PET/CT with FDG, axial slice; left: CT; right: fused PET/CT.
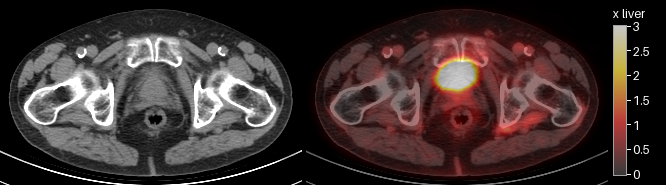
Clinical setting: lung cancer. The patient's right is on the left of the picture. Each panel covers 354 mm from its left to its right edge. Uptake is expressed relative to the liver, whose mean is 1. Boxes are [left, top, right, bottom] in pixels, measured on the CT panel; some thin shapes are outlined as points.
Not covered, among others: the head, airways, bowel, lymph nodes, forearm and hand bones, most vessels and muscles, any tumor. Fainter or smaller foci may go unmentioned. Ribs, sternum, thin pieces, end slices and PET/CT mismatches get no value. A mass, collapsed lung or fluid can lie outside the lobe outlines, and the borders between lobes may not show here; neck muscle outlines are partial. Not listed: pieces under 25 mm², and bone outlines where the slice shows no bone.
Pelvic level.
Outlined structures:
- Urinary bladder: [144, 67, 159, 76]
- Left femoral artery: [218, 46, 227, 55]
- Right femoral artery: [76, 47, 85, 56]
- Left femoral vein: [207, 43, 217, 54]
- Right femoral vein: [87, 46, 96, 55]
- Left gluteus maximus: [168, 130, 261, 164]; mean uptake 0.3 times the liver's
- Right gluteus maximus: [41, 128, 135, 164]; mean uptake 0.3 times the liver's
- Left iliopsoas: [228, 56, 251, 79]; mean uptake 0.5 times the liver's
- Right iliopsoas: [51, 57, 74, 77]; mean uptake 0.3 times the liver's
- Left acetabulum and ischium: [193, 80, 222, 128]; mean uptake 0.3 times the liver's
- Left pubic bone: [155, 37, 181, 66]; mean uptake 0.8 times the liver's
- Right acetabulum and ischium: [84, 83, 113, 126]; mean uptake 0.2 times the liver's
- Right pubic bone: [126, 38, 152, 67]; mean uptake 0.6 times the liver's
- Left femur: [209, 73, 275, 126]; mean uptake 0.2 times the liver's
- Right femur: [24, 73, 97, 124] and [89, 73, 94, 78]; mean uptake 0.1 times the liver's
Increased uptake in or close to the urinary bladder lies at [130, 59, 169, 90]; peak above 3 times the liver's mean, the top of the scale.